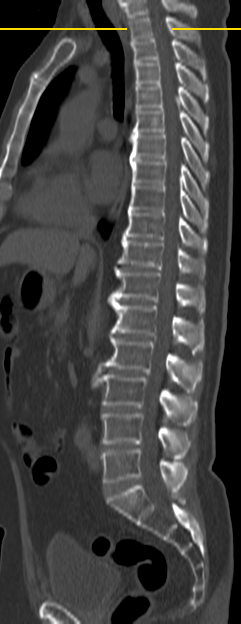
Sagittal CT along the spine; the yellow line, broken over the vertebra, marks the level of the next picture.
The line crosses the T2 vertebral body.
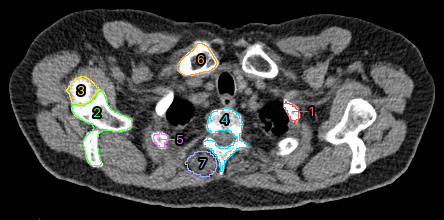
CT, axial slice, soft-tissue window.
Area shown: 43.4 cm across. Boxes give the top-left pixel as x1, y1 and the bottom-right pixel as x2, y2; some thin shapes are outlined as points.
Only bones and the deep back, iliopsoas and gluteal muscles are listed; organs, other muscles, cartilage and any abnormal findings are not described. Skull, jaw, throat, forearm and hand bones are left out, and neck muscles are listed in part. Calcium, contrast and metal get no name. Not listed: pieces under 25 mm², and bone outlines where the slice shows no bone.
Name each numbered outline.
1: left 1st rib
2: right scapula
3: right humerus
4: T2 vertebra
5: right 2nd rib
6: right clavicle
7: right deep back muscles
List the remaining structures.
Left 2nd rib: x1=279 y1=138 x2=296 y2=154
Right 1st rib: x1=156 y1=95 x2=172 y2=114
Left clavicle: x1=243 y1=47 x2=278 y2=77
Left scapula: x1=325 y1=98 x2=376 y2=172
Left deep back muscles: x1=228 y1=152 x2=259 y2=177